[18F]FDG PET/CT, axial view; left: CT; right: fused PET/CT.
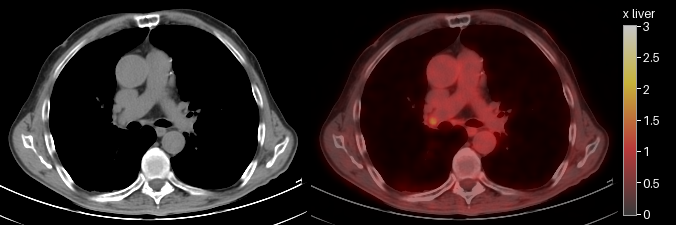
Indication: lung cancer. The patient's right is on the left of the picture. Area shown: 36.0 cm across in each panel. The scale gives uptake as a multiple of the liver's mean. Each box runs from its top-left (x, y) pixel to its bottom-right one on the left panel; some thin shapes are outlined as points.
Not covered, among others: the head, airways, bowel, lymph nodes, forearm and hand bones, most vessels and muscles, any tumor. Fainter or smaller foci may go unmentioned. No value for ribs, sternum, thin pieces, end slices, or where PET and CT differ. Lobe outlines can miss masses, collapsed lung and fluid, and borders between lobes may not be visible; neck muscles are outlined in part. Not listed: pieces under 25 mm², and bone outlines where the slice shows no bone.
The slice passes through the chest.
Structures:
- Left lower lobe: (171, 129) to (256, 188); mean uptake 0.2 times the liver's
- Right lower lobe: (60, 126) to (155, 191); mean uptake 0.2 times the liver's
- Left upper lobe: (150, 25) to (257, 137); mean uptake 0.2 times the liver's
- Right upper lobe: (50, 28) to (147, 157); mean uptake 0.2 times the liver's
- Aorta: (116, 55) to (146, 87) and (161, 130) to (184, 155); mean uptake 0.8 times the liver's
- Pulmonary artery: outline (150, 53) (162, 54) (169, 59) (165, 93) (193, 122) (190, 131) (176, 127) (156, 103) (136, 119) (119, 121) (121, 113) (138, 98) (146, 85) (146, 57); mean uptake 0.8 times the liver's
- Left deep back muscles: (162, 194) to (194, 209); mean uptake 0.5 times the liver's
- Right deep back muscles: (123, 195) to (153, 210); mean uptake 0.6 times the liver's
- Left scapula: (267, 139) to (287, 166)
- Right scapula: (22, 135) to (50, 167)
- Sternum: (137, 14) to (159, 27)
- Vertebrae (parts of two levels): (142, 149) to (161, 172) and (152, 153) to (169, 178) and (142, 181) to (151, 192) and (161, 184) to (170, 190) and (147, 189) to (172, 202)
- Right ribs: (55, 46) to (79, 76) and (42, 101) to (49, 119) and (45, 135) to (54, 156) and (57, 167) to (73, 189) and outline (140, 174) (143, 177) (142, 184) (128, 195) (119, 199) (99, 199) (102, 195) (119, 192) (127, 188)
- Left ribs: (218, 35) to (243, 63) and (252, 86) to (262, 106) and (258, 125) to (264, 145) and (241, 161) to (256, 186) and outline (170, 173) (172, 173) (179, 182) (204, 191) (205, 193) (194, 194) (174, 185) (170, 181)